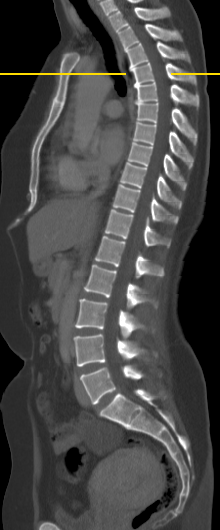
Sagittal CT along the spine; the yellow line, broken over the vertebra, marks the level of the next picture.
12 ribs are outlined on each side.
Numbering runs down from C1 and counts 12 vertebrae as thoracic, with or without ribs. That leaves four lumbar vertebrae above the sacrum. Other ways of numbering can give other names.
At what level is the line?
The slice is at T4.
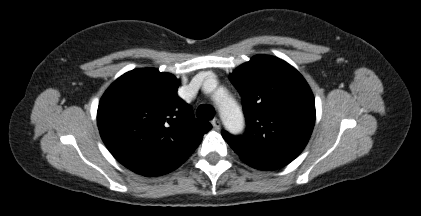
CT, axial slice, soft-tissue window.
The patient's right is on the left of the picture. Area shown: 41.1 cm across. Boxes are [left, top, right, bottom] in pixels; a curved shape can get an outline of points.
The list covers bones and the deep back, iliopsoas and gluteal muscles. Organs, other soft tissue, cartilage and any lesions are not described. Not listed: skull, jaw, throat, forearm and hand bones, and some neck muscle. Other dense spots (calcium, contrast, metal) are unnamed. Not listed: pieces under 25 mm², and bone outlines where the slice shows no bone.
On this slice:
T4 vertebra: [200, 130, 225, 156] and outline 199,161 205,161 210,166 215,166 220,161 230,163 229,168 222,171 216,178 213,190 210,177 196,166
Left 2nd rib: [274, 50, 296, 68]
Left 3rd rib: [316, 98, 321, 120]
Left 4th rib: [279, 154, 306, 174]
Right 2nd rib: [114, 64, 133, 77]
Right 3rd rib: [91, 100, 98, 119]
Right 4th rib: [99, 144, 121, 170]
Sternum: [175, 56, 233, 73]
Left scapula: outline 344,119 354,120 354,126 342,132 333,149 313,165 307,180 299,182 298,178 333,146
Right scapula: outline 65,135 71,135 74,138 86,160 98,167 111,180 124,186 125,189 111,188 109,181 101,172 88,164 71,144 61,141 61,137
Left deep back muscles: [219, 171, 244, 188]
Right deep back muscles: [179, 172, 209, 190]